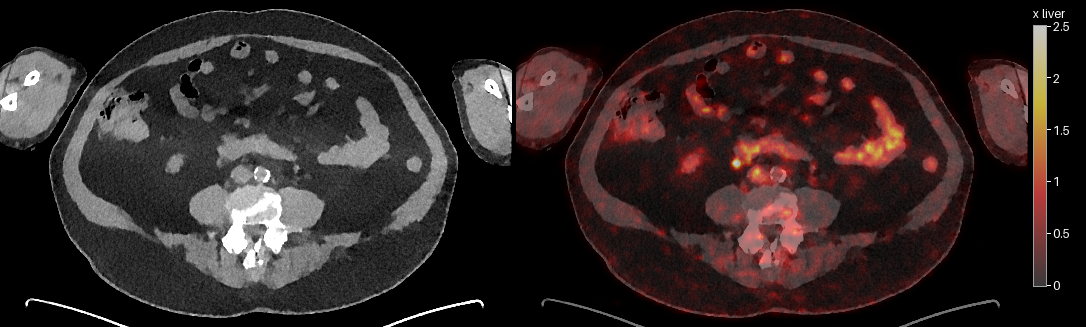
PET/CT with FDG, axial view; CT on the left, PET fused with CT on the right.
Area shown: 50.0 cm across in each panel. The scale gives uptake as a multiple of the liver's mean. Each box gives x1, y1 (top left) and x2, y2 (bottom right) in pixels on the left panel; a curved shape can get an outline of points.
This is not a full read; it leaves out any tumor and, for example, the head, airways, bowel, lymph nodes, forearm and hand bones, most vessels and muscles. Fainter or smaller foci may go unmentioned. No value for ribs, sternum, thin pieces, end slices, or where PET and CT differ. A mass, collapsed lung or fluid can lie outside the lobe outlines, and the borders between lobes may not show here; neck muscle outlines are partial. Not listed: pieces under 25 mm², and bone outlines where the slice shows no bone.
The slice passes through the abdomen.
Right kidney: x1=167 y1=155 x2=182 y2=172. Aorta at x1=253 y1=167 x2=269 y2=182. Inferior vena cava, x1=230 y1=166 x2=251 y2=183, mean uptake 1.3 times the liver's. Left deep back muscles, x1=268 y1=244 x2=325 y2=286, mean uptake 0.3 times the liver's. The right deep back muscles are at x1=188 y1=242 x2=247 y2=284, mean uptake 0.3 times the liver's. Left psoas, x1=283 y1=188 x2=320 y2=226, mean uptake 0.2 times the liver's. The right psoas is at x1=192 y1=187 x2=227 y2=224, mean uptake 0.2 times the liver's. The vertebrae (parts of two levels) are at outline 265,192 280,199 278,220 284,226 300,231 288,232 286,240 279,246 277,238 265,235 268,225 242,223 243,235 233,238 229,244 231,251 227,251 222,238 232,226 232,210 246,209 and x1=230 y1=236 x2=246 y2=252 and x1=265 y1=236 x2=280 y2=252 and x1=255 y1=241 x2=260 y2=251 and x1=244 y1=255 x2=252 y2=268, mean uptake 0.7 times the liver's.
There is also increased uptake at x1=217 y1=160 x2=223 y2=166 (peak above 2.5 times the liver's mean, the top of the scale), outside the named organs.